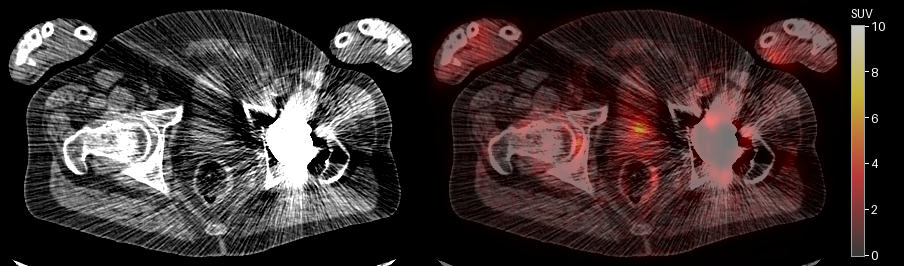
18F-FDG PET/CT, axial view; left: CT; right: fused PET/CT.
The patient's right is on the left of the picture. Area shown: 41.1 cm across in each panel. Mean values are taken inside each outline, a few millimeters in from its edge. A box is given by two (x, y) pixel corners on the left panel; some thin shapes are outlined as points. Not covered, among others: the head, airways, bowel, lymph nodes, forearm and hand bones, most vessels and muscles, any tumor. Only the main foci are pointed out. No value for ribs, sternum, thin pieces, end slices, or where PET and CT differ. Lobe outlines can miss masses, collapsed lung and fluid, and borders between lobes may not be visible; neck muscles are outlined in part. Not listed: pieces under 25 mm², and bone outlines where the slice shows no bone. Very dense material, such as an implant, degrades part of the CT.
The slice passes through the pelvis.
Structures:
Urinary bladder: (191, 117)-(217, 136); peak SUV 6.0 in this picture
Right femoral artery: (142, 86)-(147, 92)
Right femoral vein: (149, 89)-(158, 100)
Left gluteus maximus: (243, 198)-(359, 232); SUVmean about 0.9
Right gluteus maximus: (54, 175)-(190, 239); SUVmean about 0.7
Right iliopsoas: (108, 89)-(133, 111); SUVmean about 0.8
Left hip bone: (242, 101)-(310, 188); SUVmean about 1.3
Right acetabulum, superior pubic ramus and ischium: outline (179, 106) (182, 106) (181, 118) (165, 132) (162, 150) (165, 194) (122, 172) (129, 164) (147, 158) (154, 148) (156, 138) (151, 127) (140, 118) (142, 112); SUVmean about 1.4
Coccyx or lowest sacrum: (211, 224)-(221, 234)
Left femur: (266, 112)-(320, 168) and (323, 161)-(344, 183); SUVmean about 0.8
Right femur: (63, 120)-(151, 173); SUVmean about 1.1
Increased uptake in or close to the urinary bladder lies at (207, 121)-(222, 135); peak SUV 6.0 in this picture.